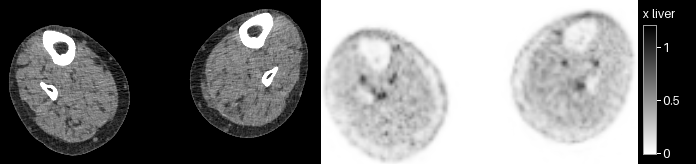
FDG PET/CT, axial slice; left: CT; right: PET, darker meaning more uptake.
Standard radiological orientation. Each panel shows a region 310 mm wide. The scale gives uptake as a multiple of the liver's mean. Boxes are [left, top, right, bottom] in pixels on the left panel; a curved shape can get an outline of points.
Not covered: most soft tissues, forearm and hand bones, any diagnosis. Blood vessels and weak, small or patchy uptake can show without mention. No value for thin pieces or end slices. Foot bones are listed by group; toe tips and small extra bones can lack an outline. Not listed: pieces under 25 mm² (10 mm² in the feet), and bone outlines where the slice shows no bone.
Lower legs.
On this slice:
Left fibula: [261, 67, 277, 86]
Right fibula: [40, 82, 57, 100]
Left tibia: [239, 13, 272, 48]; mean uptake 0.1 times the liver's
Right tibia: [42, 30, 75, 66]; mean uptake 0.1 times the liver's